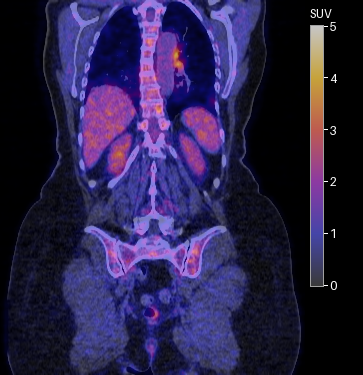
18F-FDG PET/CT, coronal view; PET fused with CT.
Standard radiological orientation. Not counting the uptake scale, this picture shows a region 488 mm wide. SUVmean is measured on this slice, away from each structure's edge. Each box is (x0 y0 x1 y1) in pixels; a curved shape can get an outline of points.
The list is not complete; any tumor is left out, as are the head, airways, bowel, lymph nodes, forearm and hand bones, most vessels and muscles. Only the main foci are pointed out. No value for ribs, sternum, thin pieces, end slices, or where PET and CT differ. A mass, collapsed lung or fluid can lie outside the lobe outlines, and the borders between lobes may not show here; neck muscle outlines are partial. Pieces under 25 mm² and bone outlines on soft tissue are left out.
The plane lies in the back part of the trunk.
Outlined structures:
- Left kidney: (179 133 204 173); SUVmean about 2.1
- Right kidney: (107 133 130 170); SUVmean about 2.4
- Liver: (82 86 134 168); SUVmean about 2.1
- Left lower lobe: (167 67 213 117) and (174 77 177 81) and (179 77 181 80); SUVmean about 0.6
- Right lower lobe: (87 52 139 89) and (131 81 135 95); SUVmean about 0.6
- Left upper lobe: (162 2 214 81); SUVmean about 0.6
- Right upper lobe: (90 7 139 66); SUVmean about 0.6
- Spleen: (181 109 219 153); SUVmean about 2.2
- Aorta: (156 32 176 96); SUVmean about 1.6
- Left deep back muscles: (157 159 186 216) and (157 0 161 1); SUVmean about 0.9
- Right deep back muscles: (116 159 149 222) and (133 0 144 5); SUVmean about 0.9
- Left gluteus maximus: (175 264 244 368); SUVmean about 0.7
- Right gluteus maximus: (62 257 125 368); SUVmean about 0.7
- Left gluteus medius: (203 234 234 275); SUVmean about 0.6
- Right gluteus medius: (81 232 106 273); SUVmean about 0.5
- Left ilium: outline 217,225 222,225 225,230 215,233 205,242 200,253 200,271 198,275 182,275 191,238; SUVmean about 1.9
- Right ilium: outline 88,225 92,225 114,238 122,275 110,275 107,269 106,249 94,233 84,230; SUVmean about 1.6
- Sacrum: (116 240 188 273); SUVmean about 1.6
- Left clavicle: (209 0 219 3)
- Left scapula: outline 226,4 232,9 229,18 236,49 236,63 230,89 226,96 222,96 229,74 228,37 224,24 212,18 210,13 211,11 219,11; SUVmean about 1.1
- Right scapula: outline 73,2 76,4 78,16 84,21 97,17 97,20 87,23 82,28 77,39 74,60 75,96 71,93 71,86 74,74 74,49 79,24 72,14 70,4; SUVmean about 1.1
- Vertebrae (parts of 16 levels): (138 0 161 8) and (149 7 160 23) and (138 9 145 18) and (142 21 146 23) and (142 22 158 36) and (140 37 156 50) and (140 49 153 61) and (140 62 153 74) and (140 73 157 89) and (140 86 161 102) and (140 103 163 117) and (158 118 165 128) and (142 120 147 130) and (142 133 166 156) and (151 161 155 173) and (149 174 155 192) and (151 191 154 203) and outline 152,204 153,209 159,216 169,217 166,224 156,216 149,216 145,222 138,222 137,217 144,217 150,213 and (124 217 147 233) and (159 217 181 235) and (143 236 161 241); SUVmean about 2.0
- Right ribs: (109 6 116 14) and (133 9 137 14) and (93 32 98 42) and (88 47 92 57) and (85 64 89 72) and (81 79 86 87) and (81 92 84 100) and (81 107 83 115) and (137 124 139 128) and (79 133 81 145) and outline 136,146 137,151 126,170 113,185 107,186 110,180 119,176 124,170 126,161 and (79 159 83 168) and (88 180 94 186)
- Left ribs: outline 177,0 186,0 187,2 189,2 190,5 194,7 198,14 200,15 200,18 202,20 199,20 195,13 188,6 182,3 181,1 and (162 7 165 12) and (207 30 212 38) and (212 45 217 53) and (215 56 218 65) and (215 69 219 78) and (215 82 218 93) and (215 101 218 113) and (167 122 169 126) and (219 127 223 141) and (169 146 175 156) and (222 156 225 166) and (213 178 218 186) and (203 191 206 194)
Focal uptake in the chest, left of the midline, next to the left upper lobe and the aorta, at (175 62 180 66): peak SUV 3.6 in this picture.